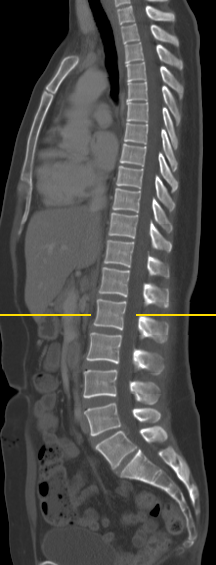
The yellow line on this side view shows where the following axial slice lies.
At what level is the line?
The line runs through the body of L2.
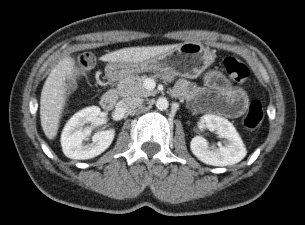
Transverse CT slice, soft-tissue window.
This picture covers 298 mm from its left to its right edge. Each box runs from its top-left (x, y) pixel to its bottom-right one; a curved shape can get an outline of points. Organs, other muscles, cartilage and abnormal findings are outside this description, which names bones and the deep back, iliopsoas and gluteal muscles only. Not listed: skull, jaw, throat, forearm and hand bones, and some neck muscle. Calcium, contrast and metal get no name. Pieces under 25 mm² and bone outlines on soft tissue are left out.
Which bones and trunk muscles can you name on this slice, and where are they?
[{"structure": "L2 vertebra", "location": "(115, 113) to (184, 163)"}, {"structure": "left 10th rib", "location": "(267, 111) to (274, 118)"}, {"structure": "left 11th rib", "location": "(249, 148) to (258, 163)"}, {"structure": "left 12th rib", "location": "(213, 168) to (224, 172)"}, {"structure": "right 10th rib", "location": "(30, 102) to (37, 112)"}, {"structure": "right 11th rib", "location": "(42, 144) to (52, 156)"}, {"structure": "right 12th rib", "location": "(76, 164) to (87, 167)"}, {"structure": "left deep back muscles", "location": "(155, 164) to (212, 200)"}, {"structure": "right deep back muscles", "location": "(81, 162) to (144, 195)"}, {"structure": "left psoas", "location": "(173, 122) to (186, 152)"}, {"structure": "right psoas", "location": "(116, 124) to (129, 149)"}]